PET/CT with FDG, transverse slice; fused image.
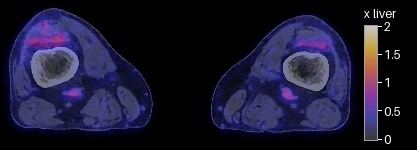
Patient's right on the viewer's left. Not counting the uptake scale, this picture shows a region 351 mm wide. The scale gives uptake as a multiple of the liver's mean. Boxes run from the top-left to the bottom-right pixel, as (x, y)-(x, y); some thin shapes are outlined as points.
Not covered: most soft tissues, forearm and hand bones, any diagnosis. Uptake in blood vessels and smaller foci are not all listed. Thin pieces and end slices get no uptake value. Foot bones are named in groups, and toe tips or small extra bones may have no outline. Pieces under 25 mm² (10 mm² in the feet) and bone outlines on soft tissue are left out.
Thighs.
Outlined structures:
Left femur: (283, 51)-(328, 89); about 0.1 x liver
Right femur: (31, 46)-(78, 86); about 0.1 x liver
There is a focus of increased uptake in the right thigh, next to the right femur (up to 1.0 x liver), at (44, 36)-(62, 44). A focus of increased uptake lies in the right thigh, next to the right femur, at (30, 40)-(43, 44); up to 0.9 x liver. A blood vessel, other physiologic uptake, inflammation or a lesion can look like this.